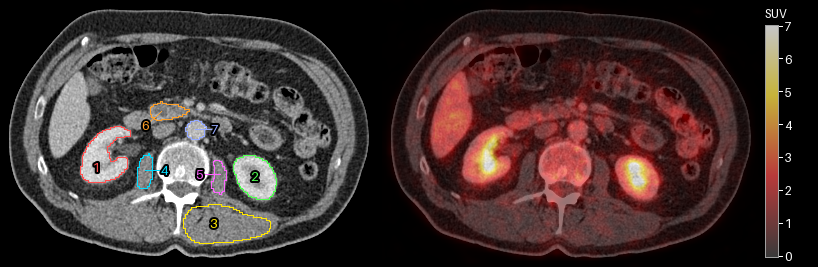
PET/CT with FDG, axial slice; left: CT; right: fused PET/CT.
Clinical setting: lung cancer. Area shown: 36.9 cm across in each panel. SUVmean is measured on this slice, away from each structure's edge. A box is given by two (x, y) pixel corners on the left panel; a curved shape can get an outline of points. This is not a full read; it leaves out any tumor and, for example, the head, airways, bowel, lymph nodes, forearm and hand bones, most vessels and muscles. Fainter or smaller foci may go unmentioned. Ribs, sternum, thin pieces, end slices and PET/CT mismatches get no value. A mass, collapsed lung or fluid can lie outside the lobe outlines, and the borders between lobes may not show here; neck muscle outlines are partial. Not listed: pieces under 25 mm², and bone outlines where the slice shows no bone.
Abdomen.
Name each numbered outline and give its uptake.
1: right kidney, SUVmean 3.8
2: left kidney, SUVmean 4.4
3: left deep back muscles, SUVmean 0.6
4: right psoas, SUVmean 0.5
5: left psoas, SUVmean 0.9
6: pancreas, SUVmean 1.4
7: aorta, SUVmean 2.1
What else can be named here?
Gallbladder: (88, 80)-(96, 91)
Liver: (48, 72)-(89, 157); SUVmean 2.6
Inferior vena cava: (153, 123)-(175, 137); SUVmean 1.4
Right deep back muscles: (86, 204)-(173, 239); SUVmean 0.6
Vertebra: (156, 141)-(209, 185) and outline (163, 189) (169, 190) (179, 198) (196, 193) (193, 202) (183, 203) (181, 206) (178, 233) (174, 233) (177, 228) (176, 203) (165, 200) (162, 192) (158, 196) (133, 202) (145, 195) (159, 193); SUVmean 2.3
Right ribs: (36, 97)-(44, 117) and (39, 157)-(45, 172) and (70, 192)-(76, 197)
On PET there is increased uptake at (243, 160)-(264, 189), in or next to the left kidney (peak above SUV 7, the top of the scale). Increased uptake in or close to the right kidney lies at (96, 136)-(115, 174); peak above SUV 7, the top of the scale.